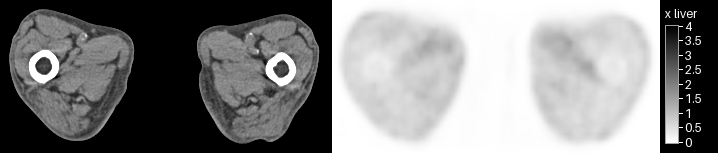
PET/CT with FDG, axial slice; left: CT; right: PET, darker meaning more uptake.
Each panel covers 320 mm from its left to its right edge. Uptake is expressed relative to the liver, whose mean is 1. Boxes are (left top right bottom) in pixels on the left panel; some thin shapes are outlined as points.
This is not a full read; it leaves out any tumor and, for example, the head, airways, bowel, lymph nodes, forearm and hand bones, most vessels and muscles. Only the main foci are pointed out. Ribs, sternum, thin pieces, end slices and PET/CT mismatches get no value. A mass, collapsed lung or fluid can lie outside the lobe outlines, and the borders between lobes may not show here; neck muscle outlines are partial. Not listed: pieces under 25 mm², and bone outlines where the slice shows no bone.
Upper thighs.
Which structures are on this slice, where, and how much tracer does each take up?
[{"structure": "left gluteus maximus", "location": "(240 94 290 129)", "uptake": "mean uptake 0.6 times the liver's"}, {"structure": "right gluteus maximus", "location": "(37 93 82 127)", "uptake": "mean uptake 0.7 times the liver's"}, {"structure": "left femur", "location": "(266 52 295 85)", "uptake": "mean uptake 0.3 times the liver's"}, {"structure": "right femur", "location": "(29 49 58 82)", "uptake": "mean uptake 0.3 times the liver's"}]